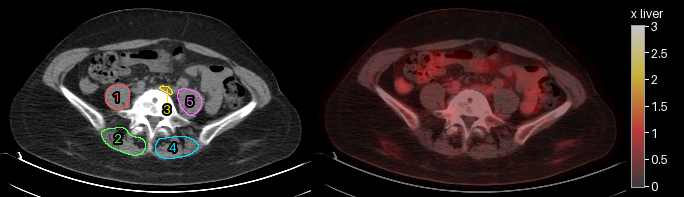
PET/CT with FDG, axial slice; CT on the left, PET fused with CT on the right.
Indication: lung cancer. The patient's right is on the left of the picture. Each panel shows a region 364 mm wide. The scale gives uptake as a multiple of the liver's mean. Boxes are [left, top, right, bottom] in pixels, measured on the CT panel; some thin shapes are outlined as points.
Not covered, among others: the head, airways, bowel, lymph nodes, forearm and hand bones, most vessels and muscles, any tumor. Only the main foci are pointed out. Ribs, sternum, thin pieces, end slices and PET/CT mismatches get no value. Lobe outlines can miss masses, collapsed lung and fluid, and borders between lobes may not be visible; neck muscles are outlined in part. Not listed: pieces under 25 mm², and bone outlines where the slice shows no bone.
Level of the iliac crests.
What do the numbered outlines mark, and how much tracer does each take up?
1: right psoas, mean uptake 0.4 times the liver's
2: right deep back muscles, mean uptake 0.3 times the liver's
3: left iliac vein
4: left deep back muscles, mean uptake 0.3 times the liver's
5: left psoas, mean uptake 0.3 times the liver's
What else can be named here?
Left iliac artery: [172, 86, 177, 92]
Right iliac artery: [137, 81, 144, 86]
Right common iliac vein: [132, 86, 141, 92]
Left ilium: outline 252,102 254,106 247,114 223,126 207,143 200,140 205,127 223,120
Right ilium: outline 62,88 98,113 102,118 102,126 94,126 89,118 66,97
Vertebrae (parts of two levels): [119, 90, 188, 138] and [135, 127, 141, 132] and [159, 129, 165, 133]; mean uptake 0.5 times the liver's